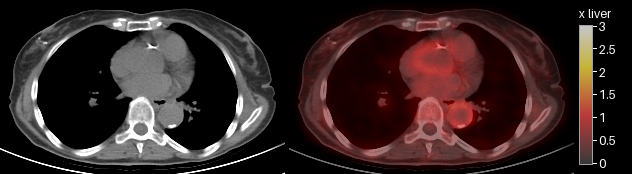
FDG PET/CT, transverse slice; CT on the left, PET fused with CT on the right.
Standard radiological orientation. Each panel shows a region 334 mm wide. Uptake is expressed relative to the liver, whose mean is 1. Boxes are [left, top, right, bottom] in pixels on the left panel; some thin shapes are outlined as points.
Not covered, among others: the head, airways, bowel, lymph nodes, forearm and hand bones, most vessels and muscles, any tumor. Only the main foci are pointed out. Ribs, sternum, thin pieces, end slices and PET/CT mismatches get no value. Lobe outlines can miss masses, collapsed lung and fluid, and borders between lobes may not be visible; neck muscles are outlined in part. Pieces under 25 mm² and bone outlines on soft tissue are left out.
The slice passes through the chest.
Left lower lobe [165, 84, 236, 149]: mean uptake 0.3 times the liver's. Right lower lobe [37, 64, 130, 148]: mean uptake 0.3 times the liver's. Right middle lobe, [48, 26, 128, 87], mean uptake 0.2 times the liver's. Left upper lobe, [170, 23, 235, 95], mean uptake 0.2 times the liver's. The right upper lobe is at [123, 32, 135, 37]. Left atrium [123, 74, 173, 96]: mean uptake 0.7 times the liver's. The right atrium is at [110, 45, 131, 76], mean uptake 0.8 times the liver's. Right ventricle, [158, 35, 186, 60], mean uptake 0.7 times the liver's. Aorta, [159, 104, 182, 127] and [135, 47, 157, 69], mean uptake 0.8 times the liver's. Left deep back muscles [144, 142, 173, 158]: mean uptake 0.3 times the liver's. Right deep back muscles, [105, 141, 136, 156], mean uptake 0.4 times the liver's. Left scapula: [241, 107, 261, 129]. Sternum: [127, 20, 152, 30]. Vertebrae (parts of two levels) [116, 98, 164, 145] and [137, 143, 141, 151]: mean uptake 0.8 times the liver's. Right ribs at [47, 41, 64, 58] and [32, 81, 36, 100] and [35, 110, 44, 127] and [47, 132, 61, 147] and [78, 145, 102, 155]. Left ribs: [225, 54, 235, 74] and [236, 97, 241, 115] and [226, 124, 235, 137] and [163, 134, 185, 151] and [201, 144, 218, 156].